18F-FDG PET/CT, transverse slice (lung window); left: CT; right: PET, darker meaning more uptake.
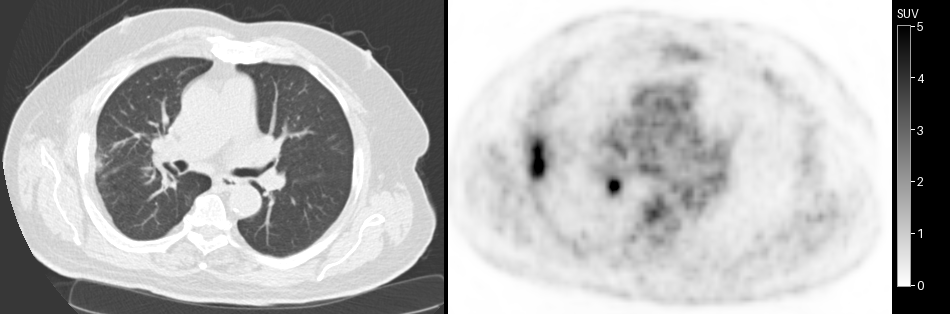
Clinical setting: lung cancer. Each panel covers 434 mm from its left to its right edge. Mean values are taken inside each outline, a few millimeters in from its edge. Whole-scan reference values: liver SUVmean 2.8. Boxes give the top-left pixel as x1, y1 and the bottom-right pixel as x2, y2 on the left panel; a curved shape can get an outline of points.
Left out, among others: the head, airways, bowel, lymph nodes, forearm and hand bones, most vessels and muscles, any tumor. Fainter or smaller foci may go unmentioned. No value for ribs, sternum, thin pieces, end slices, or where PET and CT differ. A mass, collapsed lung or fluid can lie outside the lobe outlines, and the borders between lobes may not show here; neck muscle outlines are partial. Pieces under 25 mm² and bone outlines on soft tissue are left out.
The slice passes through the chest.
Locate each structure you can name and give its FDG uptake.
Structures:
Left lower lobe: x1=237 y1=178 x2=351 y2=258; SUVmean about 0.5, well below the liver
Right lower lobe: x1=97 y1=163 x2=211 y2=241; SUVmean about 0.7, well below the liver
Right middle lobe: x1=97 y1=111 x2=119 y2=134
Left upper lobe: x1=235 y1=62 x2=353 y2=181; SUVmean about 0.5, well below the liver
Right upper lobe: x1=95 y1=57 x2=213 y2=182; SUVmean about 0.7, well below the liver
Aorta: x1=183 y1=85 x2=217 y2=119 and x1=229 y1=185 x2=260 y2=216; SUVmean about 2.2, below the liver
Pulmonary artery: x1=169 y1=78 x2=251 y2=159 and x1=269 y1=175 x2=283 y2=187; SUVmean about 2.1, below the liver
Left deep back muscles: x1=211 y1=249 x2=248 y2=273; SUVmean about 0.9
Right deep back muscles: x1=161 y1=245 x2=197 y2=268; SUVmean about 1.0
Left scapula: outline 374,214 380,214 384,218 383,221 366,226 354,250 342,261 330,266 319,279 327,265 340,260 356,244 363,223
Right scapula: outline 42,147 53,160 59,175 55,191 56,198 66,218 74,227 78,242 74,239 72,227 55,202 53,193 56,177 53,171 42,163
Sternum: x1=215 y1=37 x2=258 y2=62
Vertebrae (parts of two levels): x1=191 y1=195 x2=227 y2=228 and x1=188 y1=234 x2=227 y2=253 and x1=200 y1=263 x2=205 y2=268; SUVmean about 2.7
Right ribs: outline 127,69 102,105 94,108 91,113 92,105 104,86 and x1=78 y1=135 x2=88 y2=179 and outline 84,197 93,203 107,225 132,242 156,241 176,234 183,229 187,218 190,228 162,252 124,250 112,244 98,230
Left ribs: x1=311 y1=66 x2=348 y2=111 and x1=352 y1=151 x2=362 y2=199 and x1=227 y1=224 x2=240 y2=247 and outline 329,237 330,242 325,247 290,267 277,267 261,262 253,255 272,260 287,260 319,245
There is a focus of increased uptake in the chest, right of the midline, next to the right upper lobe and a right rib (peak over SUV 5, where the scale ends), at x1=84 y1=142 x2=96 y2=176. There is a focus of increased uptake in the right lung field, in or next to the right lower lobe (peak over SUV 5, where the scale ends), at x1=161 y1=179 x2=171 y2=192.